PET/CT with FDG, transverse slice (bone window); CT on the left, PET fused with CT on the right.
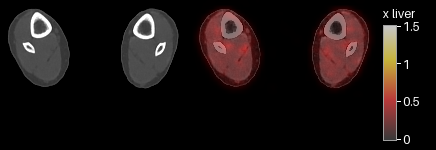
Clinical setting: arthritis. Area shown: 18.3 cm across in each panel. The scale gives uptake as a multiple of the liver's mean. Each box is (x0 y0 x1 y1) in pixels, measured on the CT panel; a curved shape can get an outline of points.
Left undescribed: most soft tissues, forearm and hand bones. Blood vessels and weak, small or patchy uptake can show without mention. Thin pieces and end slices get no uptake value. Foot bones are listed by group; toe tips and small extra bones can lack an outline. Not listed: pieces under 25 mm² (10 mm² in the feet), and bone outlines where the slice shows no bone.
The slice passes through the lower legs.
Left fibula: (155 42 166 56). Right fibula: (23 42 34 53). The left tibia is at (133 13 155 39), about 0.1 x liver. The right tibia is at (30 11 51 39), about 0.1 x liver.